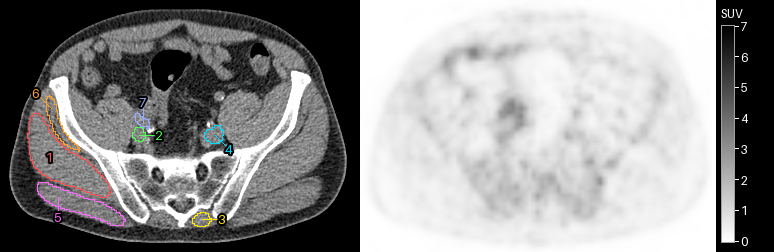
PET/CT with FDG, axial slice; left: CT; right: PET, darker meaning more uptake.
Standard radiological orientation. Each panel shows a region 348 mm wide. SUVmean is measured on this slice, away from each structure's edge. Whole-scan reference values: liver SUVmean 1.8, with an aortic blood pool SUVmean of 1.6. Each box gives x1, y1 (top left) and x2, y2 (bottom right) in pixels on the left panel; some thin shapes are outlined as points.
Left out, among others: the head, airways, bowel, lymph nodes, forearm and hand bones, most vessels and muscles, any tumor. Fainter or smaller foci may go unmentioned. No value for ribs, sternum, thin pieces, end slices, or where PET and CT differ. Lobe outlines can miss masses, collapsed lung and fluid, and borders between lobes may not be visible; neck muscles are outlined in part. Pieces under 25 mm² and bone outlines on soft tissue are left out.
The slice passes through the pelvis.
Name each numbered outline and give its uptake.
1: right gluteus medius, SUVmean 0.6
2: right iliac vein
3: left deep back muscles
4: left iliac vein, SUVmean 1.4, below the liver
5: right gluteus maximus, SUVmean 0.5
6: right gluteus minimus, SUVmean 0.8
7: right iliac artery
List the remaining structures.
Left iliac artery: x1=215 y1=92 x2=223 y2=100
Right deep back muscles: x1=152 y1=210 x2=176 y2=226; SUVmean 0.6
Left gluteus maximus: x1=237 y1=179 x2=319 y2=223; SUVmean 0.5
Left gluteus medius: outline 315,98 322,104 326,118 325,141 316,163 273,188 249,194 249,184 261,165 300,134; SUVmean 0.6
Left gluteus minimus: x1=295 y1=95 x2=308 y2=131
Left iliopsoas: x1=218 y1=78 x2=293 y2=144; SUVmean 0.6
Right iliopsoas: x1=70 y1=92 x2=133 y2=148; SUVmean 0.7
Left ilium: outline 294,70 308,75 310,81 300,95 293,129 263,156 231,217 218,221 212,210 238,169 240,150 259,144 280,123 292,100 291,73; SUVmean 1.5
Right ilium: outline 60,76 65,76 68,81 69,104 80,128 104,149 120,153 117,161 123,177 148,212 145,221 135,220 123,208 97,159 64,131 57,96 50,88 50,81; SUVmean 1.3
Sacrum: x1=118 y1=150 x2=239 y2=226; SUVmean 1.5